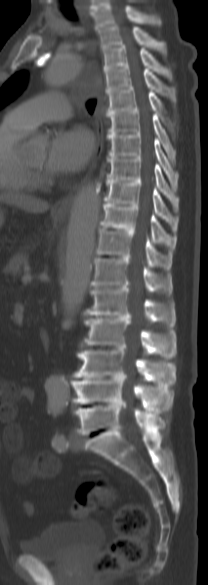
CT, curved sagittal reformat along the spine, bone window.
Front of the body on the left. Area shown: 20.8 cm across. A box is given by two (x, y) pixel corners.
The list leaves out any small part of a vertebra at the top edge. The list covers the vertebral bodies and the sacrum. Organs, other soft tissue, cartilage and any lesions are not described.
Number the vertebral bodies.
[{"structure": "T1", "location": "(93, 8)-(112, 26)"}, {"structure": "T2", "location": "(100, 27)-(119, 45)"}, {"structure": "T3", "location": "(104, 48)-(126, 66)"}, {"structure": "T4", "location": "(105, 69)-(130, 89)"}, {"structure": "T5", "location": "(108, 90)-(135, 110)"}, {"structure": "T6", "location": "(111, 111)-(140, 131)"}, {"structure": "T7", "location": "(111, 135)-(141, 155)"}, {"structure": "T8", "location": "(111, 159)-(141, 179)"}, {"structure": "T9", "location": "(108, 183)-(140, 203)"}, {"structure": "T10", "location": "(104, 204)-(136, 230)"}, {"structure": "T11", "location": "(98, 231)-(131, 256)"}, {"structure": "T12", "location": "(95, 258)-(126, 284)"}, {"structure": "L1", "location": "(94, 291)-(127, 319)"}, {"structure": "L2", "location": "(87, 321)-(124, 344)"}, {"structure": "L3", "location": "(81, 350)-(123, 377)"}, {"structure": "L4", "location": "(75, 378)-(121, 401)"}, {"structure": "L5", "location": "(78, 405)-(118, 433)"}, {"structure": "sacrum and coccyx", "location": "(85, 426)-(180, 575)"}]